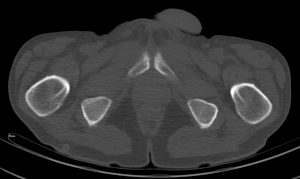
Transverse CT slice, bone window.
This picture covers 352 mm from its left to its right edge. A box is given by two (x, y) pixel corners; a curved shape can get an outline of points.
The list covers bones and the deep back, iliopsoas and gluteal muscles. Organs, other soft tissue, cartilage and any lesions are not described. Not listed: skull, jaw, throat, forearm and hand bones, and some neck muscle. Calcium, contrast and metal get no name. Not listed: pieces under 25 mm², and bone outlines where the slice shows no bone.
Pelvic level.
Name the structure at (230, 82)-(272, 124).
Left femur.
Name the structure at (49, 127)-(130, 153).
Right gluteus maximus.
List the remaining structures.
Right ischium: (81, 96)-(110, 126)
Right pubic bone: (127, 52)-(149, 77)
Left pubic bone: (154, 52)-(176, 80)
Left iliopsoas: (228, 64)-(248, 79)
Right femur: (24, 74)-(69, 117)
Left ischium: (187, 99)-(217, 128)
Right iliopsoas: (53, 55)-(75, 73)
Left gluteus maximus: (169, 129)-(249, 157)